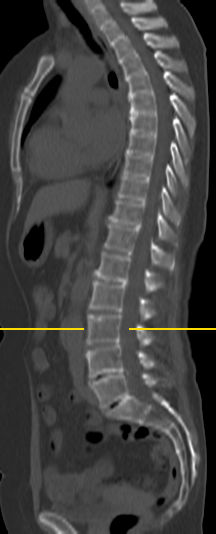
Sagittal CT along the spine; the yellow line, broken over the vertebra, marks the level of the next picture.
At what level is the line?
The line runs through the body of L3.
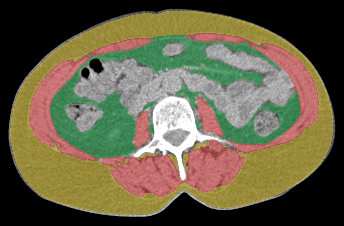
Axial CT, soft-tissue window, with three tissues tinted.
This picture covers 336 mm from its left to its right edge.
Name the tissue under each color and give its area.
Yellow: subcutaneous fat, 177 cm²
Green: visceral fat, 88 cm²
Red: skeletal muscle, 107 cm²